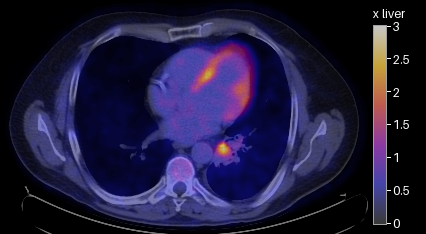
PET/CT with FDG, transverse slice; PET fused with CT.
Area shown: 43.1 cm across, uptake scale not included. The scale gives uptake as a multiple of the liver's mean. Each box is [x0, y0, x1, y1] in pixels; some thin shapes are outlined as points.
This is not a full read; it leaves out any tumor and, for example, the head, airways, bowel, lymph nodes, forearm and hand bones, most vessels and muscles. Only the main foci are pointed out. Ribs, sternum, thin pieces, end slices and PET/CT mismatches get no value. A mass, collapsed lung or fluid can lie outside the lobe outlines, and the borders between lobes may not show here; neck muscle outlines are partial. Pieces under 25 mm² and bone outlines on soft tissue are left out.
Thoracic level.
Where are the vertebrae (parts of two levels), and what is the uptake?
Outline 176,157 183,157 190,162 194,172 191,188 203,203 192,194 183,195 187,186 181,180 171,188 175,196 167,194 154,203 150,202 166,187 167,166 and [174, 199, 184, 206]; mean uptake 0.8 times the liver's.
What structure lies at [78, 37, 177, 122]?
Right middle lobe, mean uptake 0.2 times the liver's.
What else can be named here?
Left ventricle: [191, 65, 239, 113]; mean uptake 0.8 times the liver's
Right scapula: [38, 115, 64, 159]
Right ribs: [95, 35, 109, 44] and [69, 71, 78, 103] and [69, 132, 79, 163] and outline 163,177 164,186 144,202 110,202 93,189 98,188 116,197 133,197 149,191
Right ventricle: [168, 48, 218, 89]; mean uptake 0.7 times the liver's
Myocardium: outline 228,53 236,54 245,61 249,71 249,91 239,112 230,118 223,118 220,114 234,102 239,92 240,78 237,70 227,64 207,88 194,88 193,85 219,56; mean uptake 1.6 times the liver's
Right deep back muscles: [141, 199, 173, 215]; mean uptake 0.4 times the liver's
Right atrium: [145, 76, 177, 115]; mean uptake 0.6 times the liver's
Left atrium: [162, 104, 218, 142]; mean uptake 0.7 times the liver's
Right lower lobe: [79, 106, 171, 195]; mean uptake 0.3 times the liver's
Left deep back muscles: [183, 200, 219, 216]; mean uptake 0.4 times the liver's
Left scapula: [294, 122, 325, 169]
Left lower lobe: [207, 116, 289, 198]; mean uptake 0.4 times the liver's
Sternum: [168, 25, 202, 40]
Aorta: [192, 142, 212, 163]; mean uptake 0.7 times the liver's
Left upper lobe: [233, 34, 289, 125]; mean uptake 0.3 times the liver's
Left ribs: [272, 45, 280, 53] and [288, 98, 296, 147] and outline 280,170 284,173 277,187 264,201 253,206 and outline 195,179 214,198 226,204 214,204 207,200 194,188 193,182
Focal uptake in the chest, left of the midline, at [216, 142, 230, 155]: peak uptake 2.8 times the liver's mean.